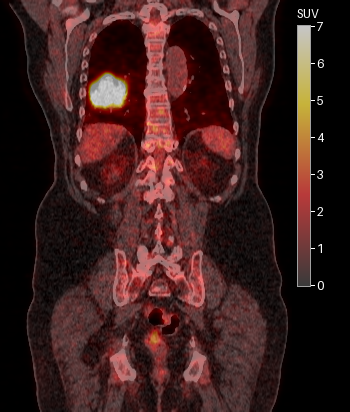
FDG PET/CT, coronal reformat; PET fused with CT.
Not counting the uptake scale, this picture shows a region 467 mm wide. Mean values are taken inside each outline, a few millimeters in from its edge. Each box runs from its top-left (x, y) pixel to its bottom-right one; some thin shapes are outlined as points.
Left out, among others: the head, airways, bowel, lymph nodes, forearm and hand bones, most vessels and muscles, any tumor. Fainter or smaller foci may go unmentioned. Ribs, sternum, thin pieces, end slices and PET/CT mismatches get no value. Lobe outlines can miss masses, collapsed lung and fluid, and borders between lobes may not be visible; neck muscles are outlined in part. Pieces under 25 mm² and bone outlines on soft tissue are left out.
The plane lies in the back part of the trunk.
Structures:
- Right kidney: (112, 170) to (117, 177)
- Liver: (80, 124) to (125, 162); mean SUV 2.1
- Lower lobe of the left lung: (171, 37) to (231, 143); mean SUV 0.9
- Lower lobe of the right lung: outline (143, 58) (145, 58) (144, 70) (141, 75) (143, 77) (143, 87) (138, 90) (140, 102) (143, 103) (143, 119) (140, 132) (140, 129) (133, 124) (131, 128) (134, 132) (130, 132) (125, 123) (106, 121) (100, 115) (95, 117) (94, 110) (98, 114) (107, 112) (104, 114) (106, 118) (112, 112) (121, 110) (124, 107) (126, 108) (120, 115) (124, 120) (126, 114) (129, 115) (132, 111) (129, 108) (129, 103) (133, 105) (138, 100) (135, 96) (132, 98) (134, 96) (134, 84) (132, 83) (132, 87) (130, 87) (130, 71) (127, 70) (123, 74) (115, 74) (112, 69) (138, 62) and (135, 131) to (140, 143); mean SUV 1.0
- Upper lobe of the left lung: (168, 17) to (212, 51); mean SUV 0.5
- Upper lobe of the right lung: (88, 21) to (144, 80); mean SUV 0.6
- Spleen: (202, 127) to (234, 158); mean SUV 2.2
- Aorta: (165, 47) to (187, 98); mean SUV 1.4
- Left paraspinal muscles: (164, 185) to (203, 254) and (163, 0) to (173, 5); mean SUV 0.9
- Right paraspinal muscles: (119, 195) to (153, 257) and (129, 0) to (142, 5); mean SUV 0.9
- Left gluteus maximus: (216, 285) to (264, 411); mean SUV 0.6
- Right gluteus maximus: (52, 287) to (95, 411); mean SUV 0.7
- Left gluteus medius: (202, 255) to (222, 306); mean SUV 0.7
- Right gluteus medius: (91, 251) to (114, 301); mean SUV 0.7
- Left iliac bone: (188, 249) to (203, 306); mean SUV 1.8
- Left ischium: (183, 337) to (205, 381); mean SUV 1.2
- Right iliac bone: (112, 249) to (128, 306); mean SUV 1.6
- Right ischium: (110, 335) to (135, 381); mean SUV 1.5
- Sacrum: (126, 268) to (151, 301) and (166, 270) to (190, 302) and (148, 283) to (168, 295); mean SUV 1.7
- Right clavicle: (84, 0) to (94, 3)
- Right humerus: (52, 0) to (61, 6)
- Left scapula: outline (215, 0) (217, 5) (224, 11) (231, 11) (232, 9) (237, 11) (237, 31) (243, 66) (241, 93) (238, 91) (241, 83) (242, 67) (238, 51) (237, 32) (234, 24) (228, 18) (221, 16) (218, 12) (214, 12) (213, 4); mean SUV 1.0
- Right scapula: outline (68, 6) (75, 6) (77, 15) (85, 9) (88, 11) (87, 18) (76, 23) (67, 37) (66, 89) (71, 103) (70, 109) (67, 109) (65, 104) (65, 22) (67, 15) (64, 9); mean SUV 1.5
- Vertebrae (parts of 18 levels): (147, 0) to (158, 3) and (141, 4) to (166, 12) and (160, 9) to (175, 20) and (132, 11) to (148, 21) and (146, 22) to (165, 27) and (145, 28) to (165, 42) and (146, 43) to (163, 55) and (147, 54) to (162, 66) and (146, 67) to (162, 80) and (145, 79) to (165, 93) and (144, 92) to (168, 106) and (147, 107) to (170, 121) and (145, 122) to (172, 138) and (145, 137) to (172, 151) and (145, 155) to (154, 169) and (162, 155) to (172, 183) and outline (148, 170) (151, 170) (153, 189) (155, 184) (159, 182) (163, 189) (167, 183) (167, 172) (170, 172) (173, 183) (168, 184) (167, 199) (157, 196) (152, 201) (149, 201) (150, 185) (135, 184) (137, 180) (144, 179) and (153, 172) to (154, 181) and (168, 189) to (173, 199) and (143, 191) to (148, 199) and (155, 204) to (162, 218) and (155, 223) to (161, 237) and (169, 236) to (172, 241) and (154, 240) to (162, 252) and (140, 245) to (147, 259) and (168, 247) to (177, 257) and (174, 247) to (181, 259) and outline (139, 249) (140, 259) (143, 262) (159, 255) (171, 264) (177, 264) (178, 269) (168, 269) (159, 261) (151, 263) (148, 269) (137, 269) (141, 263) (137, 254); mean SUV 2.1
- Right ribs: (105, 13) to (131, 23) and (142, 24) to (144, 31) and (90, 34) to (95, 40) and (84, 47) to (87, 55) and (82, 60) to (86, 68) and (80, 75) to (85, 81) and (80, 88) to (84, 98) and (80, 107) to (83, 117) and (77, 129) to (81, 139) and (76, 155) to (79, 164) and (137, 161) to (143, 171) and (81, 180) to (85, 188) and (99, 197) to (103, 201)
- Left ribs: (177, 9) to (200, 16) and (209, 22) to (214, 29) and (166, 26) to (169, 33) and (217, 37) to (221, 44) and (220, 51) to (224, 59) and (223, 66) to (227, 72) and (226, 81) to (229, 91) and (229, 99) to (231, 109) and (233, 122) to (237, 132) and (174, 140) to (176, 147) and (235, 148) to (238, 158) and (175, 159) to (181, 169) and (232, 174) to (234, 183) and (213, 195) to (218, 199)
Increased uptake in the chest, right of the midline, next to the lower lobe of the right lung covers (88, 71) to (127, 109) (peak above the display maximum of SUV 7).